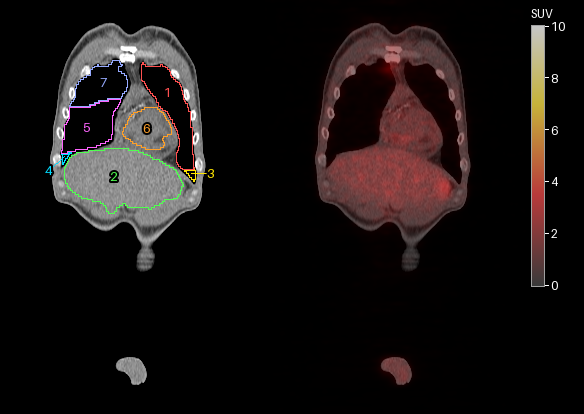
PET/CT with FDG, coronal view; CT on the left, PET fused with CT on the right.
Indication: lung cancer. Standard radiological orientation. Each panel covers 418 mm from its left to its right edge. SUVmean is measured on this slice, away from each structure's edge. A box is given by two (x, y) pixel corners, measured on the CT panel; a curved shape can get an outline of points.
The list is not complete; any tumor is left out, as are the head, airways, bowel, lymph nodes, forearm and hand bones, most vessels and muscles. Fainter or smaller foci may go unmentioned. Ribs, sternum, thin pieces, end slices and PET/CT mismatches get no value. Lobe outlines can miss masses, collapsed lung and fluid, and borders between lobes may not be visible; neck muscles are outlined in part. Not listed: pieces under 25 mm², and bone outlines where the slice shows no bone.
The plane lies in the front part of the trunk.
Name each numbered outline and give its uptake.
1: left upper lobe, SUVmean 0.4, well below the liver
2: liver, SUVmean 1.9
3: left lower lobe
4: right lower lobe
5: right middle lobe, SUVmean 0.3, well below the liver
6: right ventricle, SUVmean 1.6, below the liver
7: right upper lobe, SUVmean 0.4, well below the liver
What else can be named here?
Myocardium: (167, 137)-(173, 143)
Right atrium: (121, 103)-(124, 106)
Sternum: (120, 47)-(135, 61)
Right ribs: (80, 67)-(89, 76) and (69, 88)-(73, 98) and (62, 109)-(68, 117) and (56, 127)-(63, 138) and (53, 155)-(59, 160)
Left ribs: (172, 71)-(178, 78) and (184, 90)-(188, 100) and (191, 111)-(195, 119) and (193, 133)-(198, 143) and (195, 159)-(202, 166)